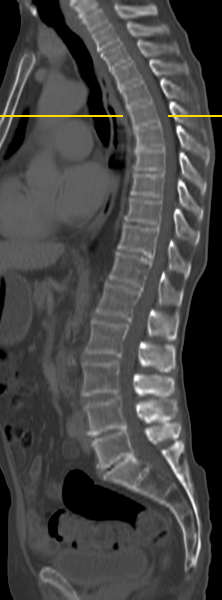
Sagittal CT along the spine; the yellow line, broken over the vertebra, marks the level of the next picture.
The line crosses the T6 vertebral body.
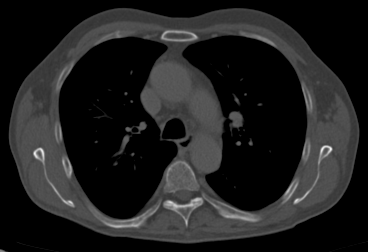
CT, axial slice, bone window.
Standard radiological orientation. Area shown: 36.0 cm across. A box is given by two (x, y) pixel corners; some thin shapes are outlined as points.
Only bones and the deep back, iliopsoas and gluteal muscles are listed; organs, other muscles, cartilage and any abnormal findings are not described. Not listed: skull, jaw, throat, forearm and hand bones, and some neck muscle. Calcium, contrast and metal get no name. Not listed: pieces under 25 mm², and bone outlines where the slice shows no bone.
The T6 vertebra is at (165, 160)-(198, 191) and outline (199, 198) (202, 202) (190, 212) (187, 224) (181, 214) (163, 207) (166, 200) (177, 205) (185, 205) (196, 202). Part of T7: (191, 197)-(198, 201). Left 3rd rib: (243, 33)-(276, 47). The left 4th rib is at (302, 83)-(312, 113). The left 5th rib is at (302, 140)-(309, 164). Left 6th rib: (280, 178)-(298, 204). Left 7th rib at outline (202, 193) (239, 211) (256, 215) (258, 219) (248, 221) (225, 216) (207, 201). The right 3rd rib is at (96, 34)-(113, 44). The right 4th rib is at (56, 63)-(72, 93). Right 5th rib at (56, 123)-(61, 144). Right 6th rib: (62, 157)-(72, 177). Right 7th rib: outline (159, 201) (157, 208) (139, 226) (113, 227) (103, 222) (91, 210) (108, 220) (130, 220) (144, 214). Sternum at (161, 30)-(196, 41). Left scapula at outline (323, 145) (330, 146) (331, 151) (319, 164) (318, 178) (306, 196) (294, 203) (294, 200) (302, 196) (314, 182) (317, 175) (319, 151). Right scapula at outline (39, 147) (44, 151) (45, 170) (49, 180) (60, 195) (70, 200) (73, 206) (66, 204) (47, 181) (42, 163) (33, 154) (34, 150). Left deep back muscles at (191, 209)-(225, 230). Right deep back muscles at (153, 212)-(181, 230).